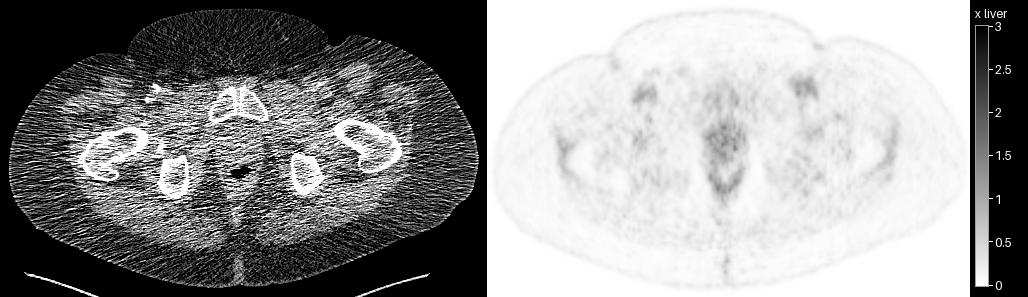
18F-FDG PET/CT, transverse slice; left: CT; right: PET, darker meaning more uptake.
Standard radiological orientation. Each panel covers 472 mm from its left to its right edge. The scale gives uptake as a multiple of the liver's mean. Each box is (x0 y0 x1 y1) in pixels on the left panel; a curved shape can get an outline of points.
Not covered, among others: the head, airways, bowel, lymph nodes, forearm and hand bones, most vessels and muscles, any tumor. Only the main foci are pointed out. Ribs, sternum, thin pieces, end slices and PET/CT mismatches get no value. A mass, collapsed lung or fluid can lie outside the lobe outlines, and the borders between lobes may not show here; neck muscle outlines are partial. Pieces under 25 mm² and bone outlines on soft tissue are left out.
The slice passes through the pelvis.
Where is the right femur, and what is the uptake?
At (78 126 151 181) and (157 140 165 150); mean uptake 0.2 times the liver's.
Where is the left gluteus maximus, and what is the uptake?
At (259 178 393 243); mean uptake 0.2 times the liver's.
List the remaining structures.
Left iliopsoas: (336 97 356 113); mean uptake 0.2 times the liver's
Right pubic bone: (208 87 236 124); mean uptake 0.6 times the liver's
Left femur: (333 119 401 172); mean uptake 0.2 times the liver's
Right iliopsoas: (117 101 141 120); mean uptake 0.2 times the liver's
Left pubic bone: (239 85 267 121); mean uptake 0.6 times the liver's
Right ischium: (157 155 189 198); mean uptake 0.3 times the liver's
Left ischium: (291 153 323 195); mean uptake 0.4 times the liver's
Right gluteus maximus: (85 185 219 247); mean uptake 0.2 times the liver's